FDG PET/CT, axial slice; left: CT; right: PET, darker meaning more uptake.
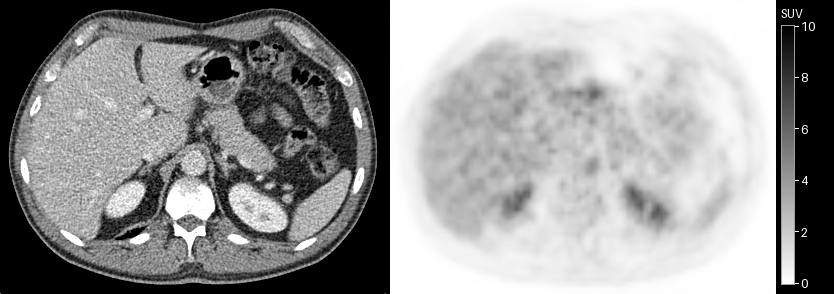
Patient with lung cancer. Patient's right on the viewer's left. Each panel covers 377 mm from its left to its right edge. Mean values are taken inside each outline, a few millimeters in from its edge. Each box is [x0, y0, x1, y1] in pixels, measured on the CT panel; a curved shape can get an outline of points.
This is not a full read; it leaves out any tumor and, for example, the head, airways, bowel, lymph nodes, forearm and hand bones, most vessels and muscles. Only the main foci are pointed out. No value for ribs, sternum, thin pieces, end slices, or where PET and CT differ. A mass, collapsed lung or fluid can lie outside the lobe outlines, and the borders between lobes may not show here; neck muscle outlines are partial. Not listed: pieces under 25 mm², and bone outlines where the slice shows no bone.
Abdomen.
On this slice:
Left adrenal gland: [215, 156, 236, 176]
Right adrenal gland: [138, 160, 159, 175]
Left kidney: [229, 183, 287, 232]; SUVmean 4.4, above the liver
Right kidney: [104, 180, 145, 218]; SUVmean 5.1, above the liver
Liver: [28, 37, 205, 238]; SUVmean 2.9
Right lower lobe: [131, 229, 139, 235]
Pancreas: [205, 105, 274, 168]; SUVmean 2.5, similar to the liver
Spleen: [289, 169, 350, 239]; SUVmean 2.0, below the liver
Stomach: [192, 52, 244, 104]; SUVmean 1.4; within 1 cm of its outline or inside it: peak SUV 6.0 in this picture
Aorta: [181, 149, 205, 175]; SUVmean 2.8, similar to the liver
Inferior vena cava: [141, 140, 171, 161]; SUVmean 2.7, similar to the liver
Portal and splenic vein: [137, 105, 153, 119] and [237, 156, 254, 167]
Left deep back muscles: [195, 237, 281, 270]; SUVmean 0.8
Right deep back muscles: [100, 239, 185, 270]; SUVmean 0.7
Vertebra: [166, 189, 214, 218] and outline 175,225 180,226 188,233 198,226 204,228 204,235 194,237 191,243 190,255 185,237 175,235; SUVmean 2.0
Right ribs: [46, 72, 54, 79] and [31, 96, 40, 113] and [21, 159, 28, 181] and [61, 231, 82, 244] and [129, 234, 147, 242]
Left ribs: [340, 72, 351, 84] and [352, 108, 361, 125] and [354, 168, 362, 191] and [227, 234, 247, 242] and [297, 239, 316, 248]
Increased uptake in or close to the left kidney lies at [237, 186, 255, 211] and [260, 203, 277, 223]; highest among them: peak SUV 6.6 in this picture. Increased uptake in or close to the right kidney lies at [113, 185, 140, 213]; peak SUV 6.3 in this picture.